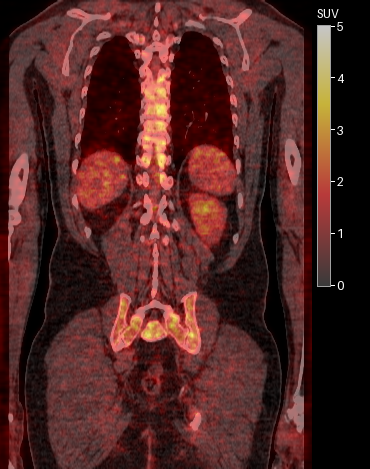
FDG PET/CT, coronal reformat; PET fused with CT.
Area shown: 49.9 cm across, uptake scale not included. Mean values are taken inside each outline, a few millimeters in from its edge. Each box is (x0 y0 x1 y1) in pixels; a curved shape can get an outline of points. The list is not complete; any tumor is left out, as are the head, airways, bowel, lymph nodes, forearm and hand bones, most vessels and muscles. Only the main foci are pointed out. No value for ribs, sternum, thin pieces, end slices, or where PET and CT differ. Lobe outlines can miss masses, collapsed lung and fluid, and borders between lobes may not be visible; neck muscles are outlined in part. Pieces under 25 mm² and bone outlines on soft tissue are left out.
The plane lies in the back part of the trunk.
Left kidney, (190 193 226 241), mean SUV 2.1, above the liver. Liver (77 152 128 209): mean SUV 1.8. Lower lobe of the left lung (171 34 231 168): mean SUV 0.7, well below the liver. Lower lobe of the right lung, (82 62 140 166), mean SUV 0.6, well below the liver. Upper lobe of the left lung: (204 38 217 57). Upper lobe of the right lung (93 39 132 70): mean SUV 0.6, well below the liver. Spleen (188 146 232 194): mean SUV 1.7, similar to the liver. The left paraspinal muscles are at (159 229 196 303) and (158 4 179 38), mean SUV 0.8. Right paraspinal muscles, (107 225 151 305) and (132 8 152 44), mean SUV 0.8. The left gluteus maximus is at (194 325 262 468), mean SUV 0.6. Right gluteus maximus, (49 308 125 468), mean SUV 0.7. Left gluteus medius, (196 295 220 342), mean SUV 0.8. Right gluteus medius (102 296 117 324): mean SUV 0.8. The left iliac bone is at (182 291 199 354), mean SUV 2.3. The left ischium is at (190 413 199 429). Right iliac bone, (110 293 130 352), mean SUV 2.1. Sacrum, (141 313 187 346) and (122 311 143 346), mean SUV 2.5. Left humerus, (285 139 299 185), mean SUV 0.8. Right humerus (8 152 27 224): mean SUV 1.1. Left scapula, outline 244,9 249,9 250,12 247,18 239,24 238,31 248,56 248,68 246,70 243,70 242,67 243,49 232,24 221,22 214,18 205,18 204,20 200,18 200,15 202,17 210,15 211,17 235,19, mean SUV 1.3. Right scapula outline 69,9 81,9 91,15 105,15 108,13 109,18 107,20 96,18 84,23 81,29 74,34 72,46 67,56 68,74 65,76 62,72 63,60 68,50 71,36 80,25 80,21 77,18 69,16: mean SUV 1.2. The vertebrae (parts of 18 levels) are at (155 4 159 12) and (154 17 156 27) and (153 30 158 40) and (136 34 143 44) and (143 36 173 53) and (141 53 151 65) and (158 53 167 61) and (144 66 165 85) and (143 86 166 102) and (143 103 167 119) and (143 120 166 136) and (141 137 164 151) and (141 154 149 166) and (157 154 165 168) and (143 171 148 185) and (160 173 165 188) and (143 193 152 222) and (157 195 166 220) and (141 214 144 222) and (163 214 168 226) and (172 219 179 230) and (150 223 157 237) and (164 236 168 243) and (153 244 157 260) and (153 263 156 280) and (151 281 156 297) and (141 300 167 310), mean SUV 2.5. The right ribs are at (97 32 111 40) and (126 32 135 42) and (90 47 98 57) and (135 49 139 57) and (84 66 91 78) and (139 66 144 78) and (141 83 143 93) and (82 86 87 98) and (141 101 142 106) and (80 109 83 119) and (140 116 142 123) and (75 133 79 147) and (137 133 141 143) and (136 156 140 164) and (73 159 76 172) and (136 174 140 185) and (73 193 76 205) and (85 227 90 235). Left ribs: (186 21 199 27) and (174 38 179 42) and (213 38 221 48) and (168 53 173 61) and (220 56 227 65) and (165 68 169 78) and (226 77 231 87) and (166 81 169 93) and (230 96 235 106) and (232 114 236 127) and (166 135 168 142) and (235 137 237 147) and (166 156 170 164) and (235 159 239 172) and (168 176 171 188) and (238 193 241 207) and (232 233 237 241).